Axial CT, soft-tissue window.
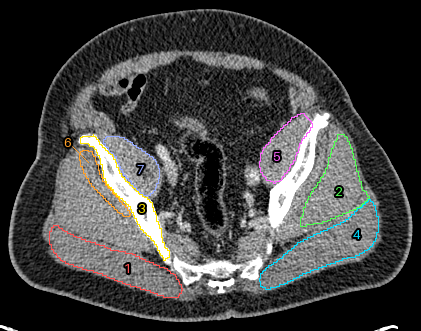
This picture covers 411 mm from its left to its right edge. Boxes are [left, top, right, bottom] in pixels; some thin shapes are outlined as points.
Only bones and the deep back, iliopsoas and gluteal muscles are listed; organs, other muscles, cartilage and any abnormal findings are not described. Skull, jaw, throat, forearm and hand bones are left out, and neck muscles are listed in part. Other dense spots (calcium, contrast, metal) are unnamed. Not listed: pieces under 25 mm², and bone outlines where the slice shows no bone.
Pelvis.
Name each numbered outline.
1: right gluteus maximus
2: left gluteus medius
3: right ilium
4: left gluteus maximus
5: left iliopsoas
6: right gluteus minimus
7: right iliopsoas
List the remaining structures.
Left ilium: outline 317,114 327,114 327,123 316,131 312,167 293,193 289,209 281,221 275,227 271,226 271,190 293,166
Sacrum: [174, 258, 261, 292]
Right gluteus medius: [54, 159, 139, 243]
Left gluteus minimus: [302, 127, 336, 190]